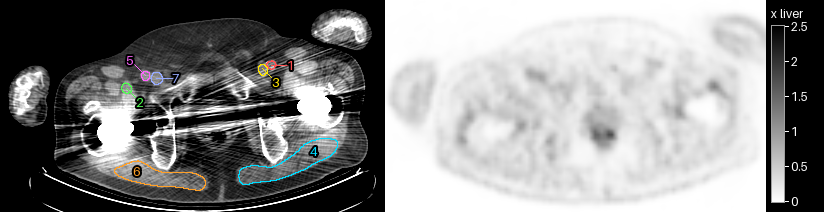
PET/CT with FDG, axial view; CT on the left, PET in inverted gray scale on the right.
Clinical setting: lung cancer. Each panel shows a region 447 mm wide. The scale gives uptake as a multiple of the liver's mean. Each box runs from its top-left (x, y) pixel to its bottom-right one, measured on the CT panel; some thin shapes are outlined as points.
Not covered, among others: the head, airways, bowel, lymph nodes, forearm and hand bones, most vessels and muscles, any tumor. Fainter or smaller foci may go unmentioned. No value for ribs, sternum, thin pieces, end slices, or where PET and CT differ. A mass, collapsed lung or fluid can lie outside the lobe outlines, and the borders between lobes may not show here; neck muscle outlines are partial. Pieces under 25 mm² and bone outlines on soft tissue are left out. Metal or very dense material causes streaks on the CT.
Pelvis.
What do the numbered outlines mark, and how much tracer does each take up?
1: left femoral artery
2: right iliopsoas muscle
3: left femoral vein
4: left gluteus maximus, about 0.3 x liver
5: right femoral artery
6: right gluteus maximus, about 0.4 x liver
7: right femoral vein
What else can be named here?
Left pelvic bone: (258, 118) to (287, 163); about 0.4 x liver
Left pubis: (223, 68) to (253, 99); about 0.5 x liver
Right pelvic bone: (150, 124) to (175, 169) and (167, 114) to (171, 118); about 0.5 x liver
Right superior pubic ramus: (165, 75) to (197, 97)
Left femur: (296, 92) to (342, 128); about 0.1 x liver
Right femur: (83, 105) to (138, 156); about 0.2 x liver